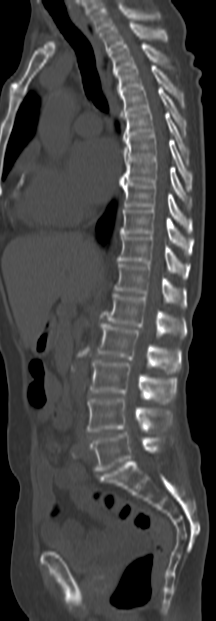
CT, side view through the middle of the spine, bone window.
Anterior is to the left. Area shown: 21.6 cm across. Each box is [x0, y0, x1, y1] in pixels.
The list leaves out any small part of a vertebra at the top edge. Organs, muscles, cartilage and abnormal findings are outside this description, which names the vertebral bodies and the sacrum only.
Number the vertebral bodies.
Vertebral levels from the top down:
C7: [83, 0, 100, 10] (cut by the top edge)
T1: [92, 11, 110, 28]
T2: [103, 29, 121, 47]
T3: [110, 48, 132, 68]
T4: [116, 69, 139, 89]
T5: [120, 90, 147, 110]
T6: [126, 111, 152, 134]
T7: [125, 135, 155, 158]
T8: [125, 159, 155, 182]
T9: [123, 183, 155, 206]
T10: [123, 210, 153, 233]
T11: [120, 237, 152, 260]
T12: [116, 264, 149, 292]
L1: [109, 297, 145, 323]
L2: [100, 327, 136, 356]
L3: [91, 360, 129, 392]
L4: [87, 399, 124, 431]
L5: [92, 435, 130, 469]
Sacrum and coccyx: [100, 459, 199, 611]